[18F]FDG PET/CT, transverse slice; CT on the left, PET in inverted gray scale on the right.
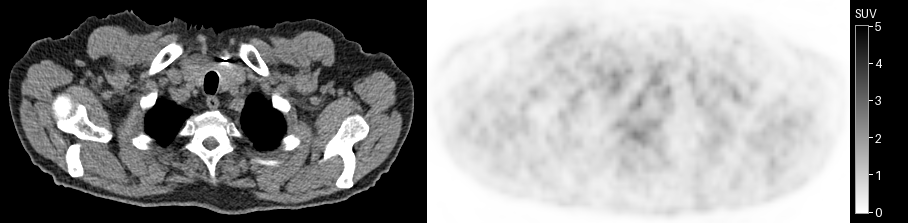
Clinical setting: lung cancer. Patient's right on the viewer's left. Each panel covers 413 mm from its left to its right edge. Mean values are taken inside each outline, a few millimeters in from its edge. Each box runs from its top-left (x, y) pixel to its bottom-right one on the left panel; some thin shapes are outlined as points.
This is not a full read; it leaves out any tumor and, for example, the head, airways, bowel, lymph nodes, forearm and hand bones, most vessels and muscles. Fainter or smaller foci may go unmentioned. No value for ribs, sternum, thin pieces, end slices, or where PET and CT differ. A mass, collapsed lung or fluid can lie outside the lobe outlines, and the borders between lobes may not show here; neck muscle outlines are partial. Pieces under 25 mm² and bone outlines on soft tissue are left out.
Level of the thoracic inlet.
On this slice:
- Left upper lobe: (241, 96) to (283, 149); SUVmean 0.5
- Right upper lobe: (146, 102) to (186, 144); SUVmean 0.6
- Left thyroid lobe: (215, 62) to (236, 90); SUVmean 1.6
- Right thyroid lobe: (188, 62) to (214, 85); SUVmean 1.5
- Left deep back muscles: (218, 156) to (246, 180); SUVmean 0.8
- Right deep back muscles: (172, 153) to (205, 178); SUVmean 0.9
- Left clavicle: (238, 43) to (268, 75); SUVmean 0.8
- Right clavicle: (150, 42) to (182, 73); SUVmean 0.9
- Right humerus: (54, 97) to (72, 116)
- Left scapula: (324, 116) to (368, 188); SUVmean 1.0
- Right scapula: (57, 104) to (109, 176); SUVmean 0.9
- Vertebrae (parts of two levels): (195, 112) to (226, 121) and (186, 125) to (232, 174); SUVmean 1.2
- Right ribs: (141, 86) to (156, 107) and (183, 122) to (193, 134) and (133, 136) to (151, 149)
- Left ribs: (273, 98) to (289, 112) and (228, 125) to (237, 134) and (283, 136) to (299, 149)